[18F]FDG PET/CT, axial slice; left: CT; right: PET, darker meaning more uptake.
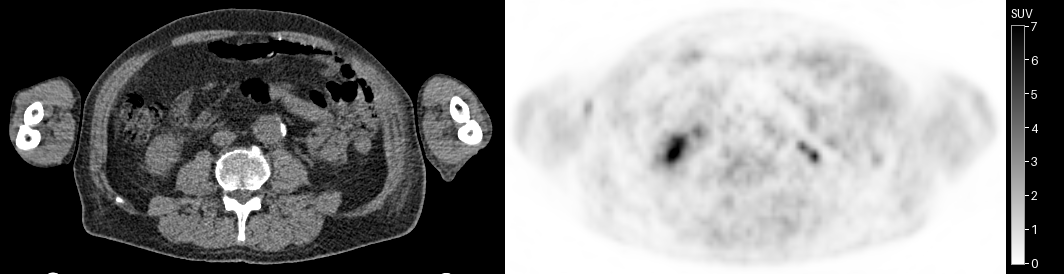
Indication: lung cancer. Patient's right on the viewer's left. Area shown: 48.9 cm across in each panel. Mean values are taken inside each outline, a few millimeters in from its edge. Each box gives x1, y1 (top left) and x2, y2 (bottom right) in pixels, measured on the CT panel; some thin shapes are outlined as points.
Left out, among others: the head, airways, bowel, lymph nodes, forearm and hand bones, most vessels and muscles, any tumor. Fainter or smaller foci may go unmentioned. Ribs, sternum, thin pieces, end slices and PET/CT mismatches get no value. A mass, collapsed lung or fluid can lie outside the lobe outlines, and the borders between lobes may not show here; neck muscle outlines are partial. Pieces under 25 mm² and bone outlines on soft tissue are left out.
Abdomen.
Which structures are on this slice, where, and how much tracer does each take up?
Right kidney x1=145 y1=134 x2=178 y2=171: SUVmean 4.4. The aorta is at x1=253 y1=116 x2=283 y2=142, SUVmean 1.6. Inferior vena cava x1=211 y1=129 x2=235 y2=145: SUVmean 1.0. Left deep back muscles x1=248 y1=205 x2=319 y2=248: SUVmean 1.3. Right deep back muscles, x1=162 y1=211 x2=235 y2=245, SUVmean 1.2. The left psoas is at x1=273 y1=151 x2=306 y2=191, SUVmean 1.1. Right psoas x1=176 y1=152 x2=210 y2=195: SUVmean 1.1. The vertebra is at x1=216 y1=148 x2=270 y2=190 and outline 225,199 233,200 239,205 258,200 259,207 250,210 244,220 243,239 237,238 239,219 232,208 228,210 225,207, SUVmean 1.8.
On PET there is increased uptake at x1=159 y1=136 x2=181 y2=164, in or next to the right kidney (peak above SUV 7, the top of the scale).
There is also increased uptake at x1=305 y1=152 x2=312 y2=161 (peak SUV 6.2 in this picture), outside the named organs.